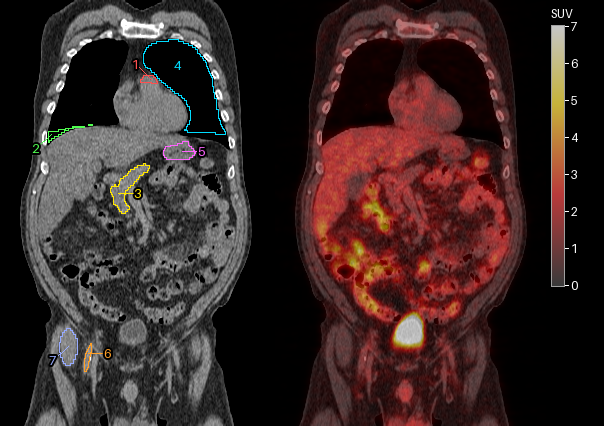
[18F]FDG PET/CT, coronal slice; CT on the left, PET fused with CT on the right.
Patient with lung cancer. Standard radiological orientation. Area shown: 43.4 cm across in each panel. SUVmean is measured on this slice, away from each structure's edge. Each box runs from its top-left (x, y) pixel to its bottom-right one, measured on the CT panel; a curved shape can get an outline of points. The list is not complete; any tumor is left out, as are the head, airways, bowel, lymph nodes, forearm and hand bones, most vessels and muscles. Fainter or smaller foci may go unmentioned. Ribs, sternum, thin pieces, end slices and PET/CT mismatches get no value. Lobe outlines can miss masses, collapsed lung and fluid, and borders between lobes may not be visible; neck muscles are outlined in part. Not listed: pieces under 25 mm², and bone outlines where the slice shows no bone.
The plane lies in the front part of the trunk.
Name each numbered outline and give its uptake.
1: pulmonary artery
2: right lower lobe
3: pancreas, SUVmean 1.7
4: left upper lobe, SUVmean 0.3
5: stomach, SUVmean 1.5
6: right femoral artery
7: right iliopsoas
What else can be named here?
Urinary bladder: (120, 321) to (145, 344); peak above SUV 7, the top of the scale
Gallbladder: (76, 195) to (84, 198) and (93, 176) to (94, 181)
Liver: outline (76, 128) (126, 129) (127, 131) (142, 131) (153, 135) (178, 135) (183, 140) (176, 144) (154, 147) (125, 166) (105, 166) (104, 161) (107, 156) (105, 153) (101, 153) (98, 158) (101, 165) (100, 170) (92, 176) (92, 187) (89, 188) (88, 194) (86, 196) (76, 194) (73, 197) (70, 209) (61, 218) (57, 226) (50, 232) (46, 230) (40, 235) (37, 218) (41, 193) (50, 168) (48, 146) (63, 133); SUVmean 2.2
Left lower lobe: outline (181, 131) (186, 131) (187, 133) (225, 135) (228, 145) (221, 144) (218, 140) (213, 140) (212, 138) (200, 138) (192, 134) (180, 134)
Right middle lobe: (48, 83) to (117, 130); SUVmean 0.3
Right upper lobe: (64, 39) to (126, 87); SUVmean 0.3
Myocardium: (148, 92) to (189, 132); SUVmean 1.2
Right atrium: (110, 84) to (134, 128); SUVmean 1.5
Left ventricle: (157, 98) to (183, 127); SUVmean 1.4
Right ventricle: (130, 83) to (161, 130); SUVmean 1.8
Left external iliac or femoral artery: (172, 345) to (178, 367)
Left femoral vein: (168, 360) to (170, 367)
Right femoral vein: (91, 355) to (96, 371)
Portal and splenic vein: (100, 154) to (106, 159)
Left iliopsoas: (195, 347) to (200, 357)
Sternum: (122, 21) to (158, 38)
Right ribs: (79, 39) to (89, 44) and (67, 49) to (75, 57) and (60, 64) to (67, 72) and (56, 81) to (63, 91) and (48, 101) to (54, 113) and (42, 131) to (45, 144) and (41, 161) to (45, 168)
Left ribs: (173, 34) to (181, 38) and (191, 41) to (200, 48) and (203, 54) to (211, 61) and (211, 69) to (218, 78) and (215, 90) to (221, 98) and (221, 111) to (228, 121) and (228, 137) to (233, 147) and (228, 165) to (233, 177)
On PET there is increased uptake at (118, 313) to (147, 346), in or next to the urinary bladder (peak above SUV 7, the top of the scale).
There is increased uptake outside the named organs at (79, 242) to (88, 254), (74, 257) to (82, 267), (93, 300) to (100, 311), (145, 261) to (152, 269) and (98, 265) to (106, 271) (highest among them: peak SUV 5.8 in this picture). Uptake is also increased at (89, 201) to (112, 228) (peak SUV 5.4 in this picture).